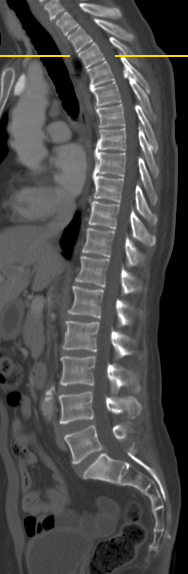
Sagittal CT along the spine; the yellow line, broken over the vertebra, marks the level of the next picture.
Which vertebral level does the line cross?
Level: T3.
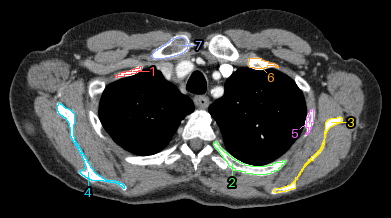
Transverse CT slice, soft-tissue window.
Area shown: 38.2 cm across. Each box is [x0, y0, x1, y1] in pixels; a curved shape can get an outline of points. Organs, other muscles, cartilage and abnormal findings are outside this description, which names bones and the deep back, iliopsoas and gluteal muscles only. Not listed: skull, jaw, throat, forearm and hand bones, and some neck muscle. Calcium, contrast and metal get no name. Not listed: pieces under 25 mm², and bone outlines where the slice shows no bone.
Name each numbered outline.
1: right rib 1
2: left rib 4
3: left scapula
4: right scapula
5: left rib 3
6: left rib 1
7: right clavicle
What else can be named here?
T3: [182, 111, 214, 139] and [192, 160, 199, 168]
Part of T4: [213, 156, 225, 168] and [165, 154, 178, 163] and [199, 146, 211, 156] and [182, 144, 193, 156]
Left rib 2: [296, 75, 308, 90]
Right rib 2: [89, 81, 104, 94]
Right rib 3: [89, 111, 101, 136]
Right rib 4: [125, 148, 173, 164]
Left clavicle: [210, 37, 239, 60]
Left paraspinal muscles: [200, 160, 224, 177]
Right paraspinal muscles: [165, 158, 191, 176]